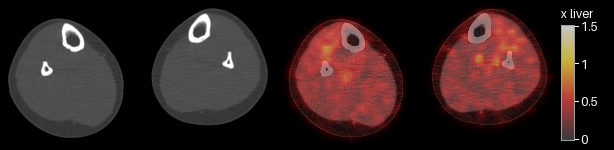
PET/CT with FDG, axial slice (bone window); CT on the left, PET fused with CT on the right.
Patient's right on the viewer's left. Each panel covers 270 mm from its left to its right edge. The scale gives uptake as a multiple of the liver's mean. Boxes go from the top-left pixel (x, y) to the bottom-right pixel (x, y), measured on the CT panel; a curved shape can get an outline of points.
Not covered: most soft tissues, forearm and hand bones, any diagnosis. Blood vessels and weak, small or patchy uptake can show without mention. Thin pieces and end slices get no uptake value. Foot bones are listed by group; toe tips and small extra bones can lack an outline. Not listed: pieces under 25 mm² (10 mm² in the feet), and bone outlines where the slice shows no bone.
Lower legs.
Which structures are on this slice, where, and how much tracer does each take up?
[{"structure": "left fibula", "location": "(222, 51) to (233, 69)"}, {"structure": "right fibula", "location": "(40, 61) to (52, 76)"}, {"structure": "left tibia", "location": "(188, 13) to (211, 43)", "uptake": "mean uptake 0.1 times the liver's"}, {"structure": "right tibia", "location": "(61, 23) to (84, 52)", "uptake": "mean uptake 0.1 times the liver's"}]